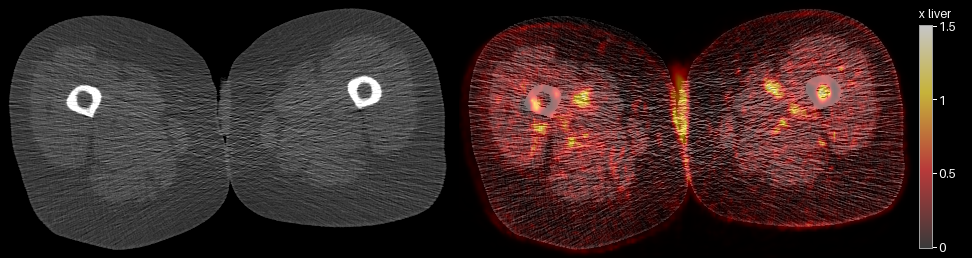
PET/CT with FDG, axial view (bone window); CT on the left, PET fused with CT on the right.
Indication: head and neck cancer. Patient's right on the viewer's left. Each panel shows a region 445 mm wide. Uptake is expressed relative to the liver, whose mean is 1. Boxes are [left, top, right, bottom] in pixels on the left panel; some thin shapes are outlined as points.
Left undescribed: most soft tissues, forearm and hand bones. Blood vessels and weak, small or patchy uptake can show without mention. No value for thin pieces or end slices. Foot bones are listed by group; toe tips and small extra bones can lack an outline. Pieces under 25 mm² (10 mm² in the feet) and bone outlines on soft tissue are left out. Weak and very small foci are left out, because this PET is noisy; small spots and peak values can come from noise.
Thigh level.
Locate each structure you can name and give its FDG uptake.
Structures:
Left femur: [346, 75, 382, 108]; mean uptake 0.5 times the liver's
Right femur: [65, 84, 102, 117]; mean uptake 0.2 times the liver's
A focus of increased uptake lies in the left thigh, at [306, 81, 323, 96]; peak uptake 1.4 times the liver's mean. Blood vessels and other physiologic uptake can look like this, as can disease.